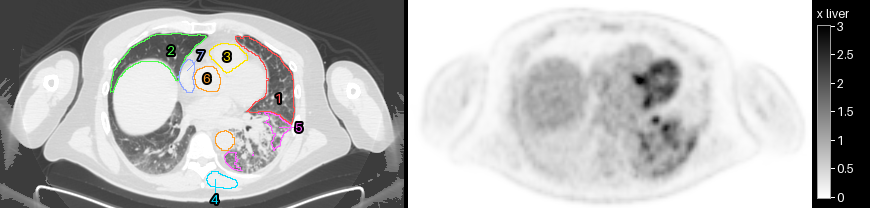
FDG PET/CT, axial view (lung window); CT on the left, PET in inverted gray scale on the right.
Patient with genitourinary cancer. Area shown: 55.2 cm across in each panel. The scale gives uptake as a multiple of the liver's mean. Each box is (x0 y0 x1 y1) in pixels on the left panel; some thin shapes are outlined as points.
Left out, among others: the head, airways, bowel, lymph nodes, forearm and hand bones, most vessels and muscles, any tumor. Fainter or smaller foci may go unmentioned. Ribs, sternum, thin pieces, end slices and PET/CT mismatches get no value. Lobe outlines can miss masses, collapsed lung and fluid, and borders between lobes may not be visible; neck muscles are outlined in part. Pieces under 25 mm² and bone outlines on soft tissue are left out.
Level of the lung bases and upper abdomen.
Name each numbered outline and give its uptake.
1: upper lobe of the left lung, about 0.4 x liver
2: middle lobe of the right lung, about 0.2 x liver
3: right ventricle, about 0.8 x liver
4: left paraspinal muscles, about 0.3 x liver
5: lower lobe of the left lung
6: aorta, about 0.9 x liver
7: right atrium, about 0.8 x liver
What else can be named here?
Liver: (115 63 175 130); mean uptake on this slice 1.0 times the whole liver's mean
Lower lobe of the right lung: (108 92 194 174); about 0.5 x liver
Heart muscle: (225 60 269 106); about 2.1 x liver
Left atrium: (187 90 232 122); about 0.9 x liver
Left ventricle: (220 73 258 97)
Right paraspinal muscles: (171 170 198 186); about 0.4 x liver
Left humerus: (346 83 360 98); about 0.2 x liver
Right humerus: (43 75 58 90); about 0.2 x liver
Sternum: (189 23 214 33)
Vertebra: (189 134 214 157) and (188 164 215 177); about 0.7 x liver
Right ribs: (128 37 142 45) and (109 59 116 67) and (103 82 108 94) and (102 112 108 132) and (183 155 189 167)
Left ribs: (265 42 280 53) and (289 62 295 70) and (295 85 299 97) and (293 114 299 134) and (214 155 220 166) and (226 171 258 177)
Focal uptake in the lower chest or upper abdomen, left of the midline, at (245 116 251 122): up to 2.7 x liver. A focus of increased uptake lies in the chest, left of the midline, next to the lower lobe of the left lung, at (254 121 269 133); up to 2.7 x liver. A focus of increased uptake lies in the chest, left of the midline, next to the lower lobe of the left lung, at (278 137 286 153); up to 2.0 x liver. A focus of increased uptake lies in the chest, left of the midline, next to the lower lobe of the left lung and the aorta, at (234 145 242 161); up to 2.0 x liver. There is a focus of increased uptake in the chest, left of the midline, next to the lower lobe of the left lung (up to 1.9 x liver), at (266 138 271 149).